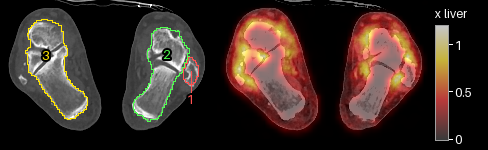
[18F]FDG PET/CT, transverse slice (bone window); left: CT; right: fused PET/CT.
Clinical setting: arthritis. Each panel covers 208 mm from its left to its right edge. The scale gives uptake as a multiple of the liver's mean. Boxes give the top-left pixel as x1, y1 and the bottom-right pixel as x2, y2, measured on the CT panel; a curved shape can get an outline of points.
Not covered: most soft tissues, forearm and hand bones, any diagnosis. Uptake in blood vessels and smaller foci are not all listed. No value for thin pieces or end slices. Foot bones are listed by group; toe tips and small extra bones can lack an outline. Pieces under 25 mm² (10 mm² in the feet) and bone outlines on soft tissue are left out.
Ankle or foot level.
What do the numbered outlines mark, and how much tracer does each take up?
1: left fibula, mean uptake 0.3 times the liver's
2: left tarsal bones, mean uptake 0.2 times the liver's
3: right tarsal bones, mean uptake 0.1 times the liver's outside the foci
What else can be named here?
Right fibula: x1=18 y1=68 x2=27 y2=84
Focal uptake in the right tarsal bones, at x1=41 y1=53 x2=49 y2=60: peak uptake 1.1 times the liver's mean. Focal uptake in the left ankle or foot, next to the left tarsal bones, at x1=145 y1=31 x2=153 y2=45: peak uptake 1.0 times the liver's mean. A focus of increased uptake lies in the right ankle or foot, next to the right tarsal bones, at x1=18 y1=45 x2=35 y2=84; peak uptake 1.0 times the liver's mean. Focal uptake at the edge of the right tarsal bones, at x1=60 y1=27 x2=67 y2=35: peak uptake 0.9 times the liver's mean. A blood vessel, other physiologic uptake, inflammation or a lesion can look like this.